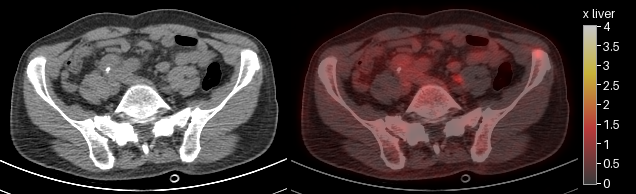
FDG PET/CT, transverse slice; CT on the left, PET fused with CT on the right.
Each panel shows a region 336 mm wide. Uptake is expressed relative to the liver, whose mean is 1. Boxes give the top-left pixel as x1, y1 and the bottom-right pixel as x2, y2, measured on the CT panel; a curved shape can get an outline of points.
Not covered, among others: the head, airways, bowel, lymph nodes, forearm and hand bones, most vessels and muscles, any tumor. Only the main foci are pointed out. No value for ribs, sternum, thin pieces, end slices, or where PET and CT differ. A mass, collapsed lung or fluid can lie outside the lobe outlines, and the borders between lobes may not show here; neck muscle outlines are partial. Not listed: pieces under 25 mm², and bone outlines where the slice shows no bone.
Pelvis.
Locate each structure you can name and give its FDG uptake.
| Structure | Location | Uptake |
|---|---|---|
| left common iliac artery | x1=124 y1=59 x2=138 y2=72 | - |
| right iliac artery | x1=100 y1=55 x2=121 y2=73 | mean uptake 0.9 times the liver's |
| left common iliac vein | x1=119 y1=70 x2=143 y2=83 | - |
| right common iliac vein | x1=108 y1=71 x2=119 y2=93 | - |
| left deep back muscles | x1=152 y1=140 x2=176 y2=162 | mean uptake 0.4 times the liver's |
| right deep back muscles | x1=115 y1=144 x2=142 y2=167 | mean uptake 0.3 times the liver's |
| left gluteus maximus | x1=202 y1=137 x2=236 y2=158 | mean uptake 0.3 times the liver's |
| right gluteus maximus | x1=51 y1=142 x2=89 y2=167 | mean uptake 0.3 times the liver's |
| left gluteus medius | x1=203 y1=78 x2=259 y2=139 | mean uptake 0.3 times the liver's |
| right gluteus medius | outline 26,90 31,91 65,124 78,132 83,137 85,146 77,146 35,124 27,112 24,99 | mean uptake 0.3 times the liver's |
| left psoas | x1=165 y1=66 x2=198 y2=93 | mean uptake 0.2 times the liver's |
| left iliacus | outline 236,68 238,75 231,90 215,104 206,108 200,107 198,101 206,99 223,85 | mean uptake 0.2 times the liver's |
| right psoas | x1=80 y1=74 x2=110 y2=101 | mean uptake 0.3 times the liver's |
| right iliacus | outline 52,93 64,104 85,110 88,113 87,116 76,118 69,115 55,102 | - |
| left ilium | outline 243,50 255,54 258,68 249,82 205,122 199,133 199,150 195,157 191,161 182,160 180,149 193,111 210,110 229,95 240,74 | mean uptake 0.6 times the liver's |
| right ilium | outline 41,56 45,60 43,72 48,95 73,120 91,120 93,130 106,140 113,157 110,168 103,169 94,163 82,133 36,91 27,68 32,60 | mean uptake 0.6 times the liver's |
| sacrum | x1=94 y1=117 x2=135 y2=141 and x1=156 y1=109 x2=190 y2=133 and x1=135 y1=117 x2=147 y2=121 | mean uptake 0.5 times the liver's |
| vertebra | x1=116 y1=86 x2=167 y2=116 | mean uptake 0.7 times the liver's |